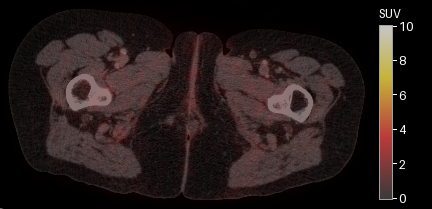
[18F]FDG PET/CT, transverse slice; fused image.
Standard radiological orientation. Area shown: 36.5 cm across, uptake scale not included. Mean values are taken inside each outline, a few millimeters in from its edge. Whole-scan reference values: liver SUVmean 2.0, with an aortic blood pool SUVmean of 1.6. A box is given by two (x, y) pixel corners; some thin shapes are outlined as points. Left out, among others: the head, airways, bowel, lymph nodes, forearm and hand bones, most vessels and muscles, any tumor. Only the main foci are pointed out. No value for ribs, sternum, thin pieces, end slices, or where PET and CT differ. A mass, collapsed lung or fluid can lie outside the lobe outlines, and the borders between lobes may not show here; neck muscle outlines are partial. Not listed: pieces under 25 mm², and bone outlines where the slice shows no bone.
Upper thighs.
Structures:
Left gluteus maximus: (231, 130)-(319, 186); SUVmean 0.6
Right gluteus maximus: (49, 119)-(136, 175); SUVmean 0.5
Left femur: (268, 84)-(312, 122); SUVmean 0.6
Right femur: (65, 74)-(110, 110); SUVmean 0.7